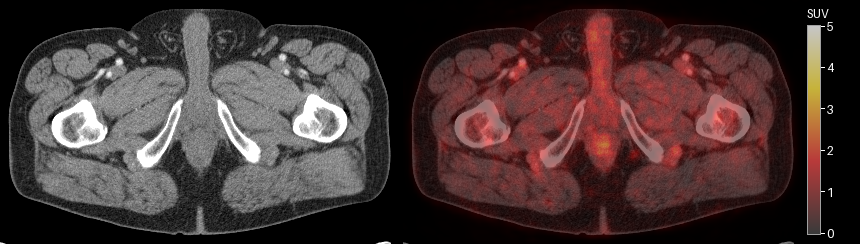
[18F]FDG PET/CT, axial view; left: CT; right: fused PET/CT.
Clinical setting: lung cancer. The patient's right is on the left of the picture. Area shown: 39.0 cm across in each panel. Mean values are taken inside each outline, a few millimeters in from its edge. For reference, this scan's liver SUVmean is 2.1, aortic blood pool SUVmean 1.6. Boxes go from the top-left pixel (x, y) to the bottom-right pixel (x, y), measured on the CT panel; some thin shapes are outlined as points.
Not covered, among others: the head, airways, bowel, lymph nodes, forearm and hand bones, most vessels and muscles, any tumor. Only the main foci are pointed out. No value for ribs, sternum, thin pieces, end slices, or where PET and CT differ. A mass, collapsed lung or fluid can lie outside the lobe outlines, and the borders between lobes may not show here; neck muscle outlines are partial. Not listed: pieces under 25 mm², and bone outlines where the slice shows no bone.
The slice passes through the pelvis.
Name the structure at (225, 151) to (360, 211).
Left gluteus maximus, mean SUV 0.5.
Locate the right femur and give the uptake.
At (51, 100) to (105, 147); mean SUV 1.0.
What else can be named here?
Right iliopsoas muscle: (85, 90) to (95, 101)
Right gluteus maximus: (39, 155) to (175, 211); mean SUV 0.6
Left ischiopubic ramus and ischium: outline (216, 99) (226, 105) (239, 132) (255, 142) (259, 148) (258, 160) (247, 160) (234, 146) (220, 120); mean SUV 0.7
Right ischiopubic ramus and ischium: outline (180, 99) (178, 120) (166, 149) (155, 163) (142, 166) (137, 150) (159, 135) (167, 124) (171, 108); mean SUV 0.8
Left femur: (294, 94) to (346, 142); mean SUV 1.1